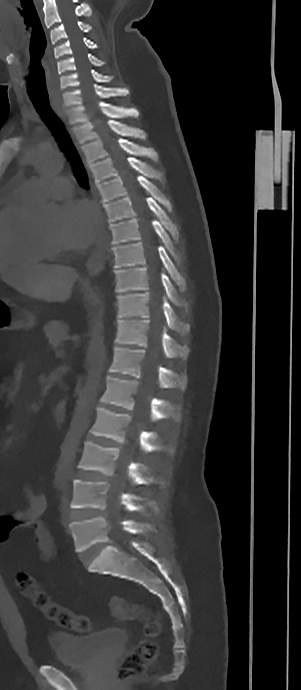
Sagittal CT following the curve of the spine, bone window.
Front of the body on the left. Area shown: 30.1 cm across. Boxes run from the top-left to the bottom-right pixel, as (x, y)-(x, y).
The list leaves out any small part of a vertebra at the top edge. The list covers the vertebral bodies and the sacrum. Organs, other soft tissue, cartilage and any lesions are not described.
Vertebral levels from the top down:
C2: (42, 0)-(61, 25) (cut by the top edge)
C3: (50, 26)-(63, 38)
C4: (55, 41)-(70, 53)
C5: (60, 56)-(74, 67)
C6: (61, 74)-(77, 85)
C7: (64, 90)-(80, 103)
T1: (69, 105)-(86, 121)
T2: (75, 122)-(95, 139)
T3: (84, 140)-(105, 159)
T4: (93, 158)-(114, 179)
T5: (100, 177)-(124, 197)
T6: (107, 198)-(133, 219)
T7: (113, 218)-(139, 241)
T8: (114, 242)-(145, 265)
T9: (117, 266)-(147, 289)
T10: (119, 292)-(148, 313)
T11: (117, 320)-(148, 343)
T12: (111, 346)-(142, 373)
L1: (103, 376)-(136, 407)
L2: (93, 408)-(128, 439)
L3: (80, 441)-(118, 473)
L4: (72, 480)-(107, 506)
L5: (71, 517)-(107, 549)
Sacrum and coccyx: (89, 542)-(186, 679)